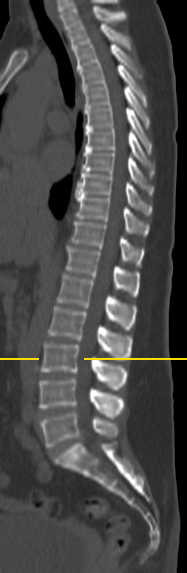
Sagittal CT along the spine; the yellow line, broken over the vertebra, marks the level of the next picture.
Level: L3.
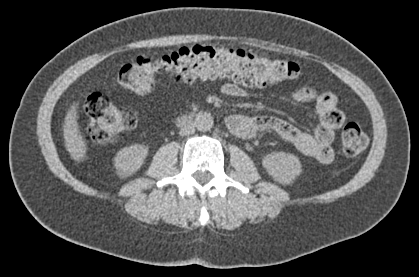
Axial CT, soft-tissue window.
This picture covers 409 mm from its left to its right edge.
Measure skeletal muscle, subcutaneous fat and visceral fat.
Subcutaneous fat: 287 cm²
Skeletal muscle: 126 cm², mean density 30 HU
Visceral fat: 196 cm²